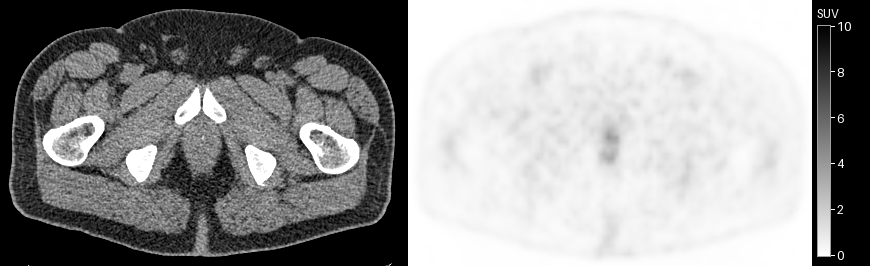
18F-FDG PET/CT, transverse slice; left: CT; right: PET, darker meaning more uptake.
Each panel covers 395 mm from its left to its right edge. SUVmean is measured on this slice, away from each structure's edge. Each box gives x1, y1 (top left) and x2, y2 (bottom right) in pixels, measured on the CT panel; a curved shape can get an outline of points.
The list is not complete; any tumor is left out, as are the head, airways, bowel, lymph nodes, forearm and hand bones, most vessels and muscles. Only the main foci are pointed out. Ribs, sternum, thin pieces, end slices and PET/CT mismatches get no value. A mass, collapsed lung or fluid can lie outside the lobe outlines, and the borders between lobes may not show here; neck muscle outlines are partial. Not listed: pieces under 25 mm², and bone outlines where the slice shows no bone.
Pelvis.
Outlined structures:
Left gluteus maximus: x1=219 y1=174 x2=363 y2=233; mean SUV 0.5
Right gluteus maximus: x1=40 y1=166 x2=186 y2=231; mean SUV 0.5
Left iliopsoas muscle: x1=298 y1=89 x2=321 y2=119; mean SUV 0.8
Right iliopsoas muscle: x1=84 y1=81 x2=110 y2=112; mean SUV 0.7
Left ischium: x1=245 y1=146 x2=275 y2=185; mean SUV 1.0
Left pubis: x1=204 y1=89 x2=226 y2=123; mean SUV 1.2
Right ischium: x1=127 y1=144 x2=156 y2=182; mean SUV 0.9
Right pubis: x1=174 y1=89 x2=200 y2=125; mean SUV 1.0
Left femur: x1=300 y1=122 x2=358 y2=173; mean SUV 0.5
Right femur: x1=43 y1=115 x2=103 y2=165; mean SUV 0.5